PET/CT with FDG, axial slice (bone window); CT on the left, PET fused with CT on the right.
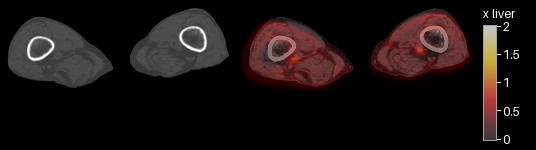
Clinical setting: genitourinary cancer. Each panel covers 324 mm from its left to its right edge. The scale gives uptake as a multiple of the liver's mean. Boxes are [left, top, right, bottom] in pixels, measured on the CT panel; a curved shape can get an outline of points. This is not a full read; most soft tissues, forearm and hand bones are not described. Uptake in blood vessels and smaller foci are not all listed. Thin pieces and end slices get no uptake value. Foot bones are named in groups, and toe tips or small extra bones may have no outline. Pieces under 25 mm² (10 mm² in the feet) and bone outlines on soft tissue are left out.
The slice passes through the thighs.
Structures:
Left femur: [179, 25, 206, 52]; mean uptake 0.2 times the liver's
Right femur: [26, 35, 54, 61]; mean uptake 0.2 times the liver's